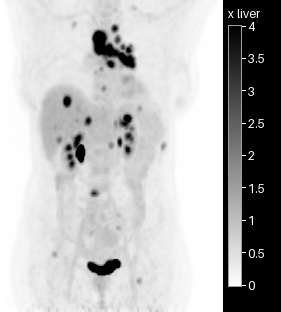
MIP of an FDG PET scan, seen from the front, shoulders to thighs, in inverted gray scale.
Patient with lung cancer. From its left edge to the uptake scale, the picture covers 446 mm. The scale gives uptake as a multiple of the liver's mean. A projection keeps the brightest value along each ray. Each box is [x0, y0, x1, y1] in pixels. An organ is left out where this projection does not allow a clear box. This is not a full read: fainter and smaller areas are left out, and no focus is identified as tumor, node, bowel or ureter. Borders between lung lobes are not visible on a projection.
Visible uptake, head to foot:
Liver: [39, 84, 137, 165]; projected value about 1.1 x the liver's mean
Spleen: [121, 104, 162, 147]; projected value about 0.8 x the liver's mean
Left kidney: [113, 114, 138, 165]; peak above 4 times the liver's mean, the top of the scale
Right kidney: [57, 129, 88, 180]; peak above 4 times the liver's mean, the top of the scale
Urinary bladder: [85, 259, 122, 277]; peak above 4 times the liver's mean, the top of the scale
Increased uptake in the chest, near the midline covers [90, 29, 136, 70] (peak above 4 times the liver's mean, the top of the scale). A focus of increased uptake lies over the liver, at [62, 95, 71, 106]; peak above 4 times the liver's mean, the top of the scale. A focus of increased uptake lies in the chest, left of the midline, at [110, 24, 119, 32]; peak above 4 times the liver's mean, the top of the scale. There is a focus of increased uptake over the liver (peak above 4 times the liver's mean, the top of the scale), at [85, 116, 92, 125]. There is a focus of increased uptake over the spine (peak uptake 3.5 times the liver's mean), at [90, 189, 98, 197].
Further areas of uptake project over the abdomen or pelvis at [129, 135, 134, 141]; peak uptake 3.2 times the liver's mean.